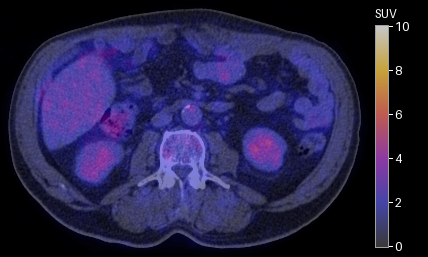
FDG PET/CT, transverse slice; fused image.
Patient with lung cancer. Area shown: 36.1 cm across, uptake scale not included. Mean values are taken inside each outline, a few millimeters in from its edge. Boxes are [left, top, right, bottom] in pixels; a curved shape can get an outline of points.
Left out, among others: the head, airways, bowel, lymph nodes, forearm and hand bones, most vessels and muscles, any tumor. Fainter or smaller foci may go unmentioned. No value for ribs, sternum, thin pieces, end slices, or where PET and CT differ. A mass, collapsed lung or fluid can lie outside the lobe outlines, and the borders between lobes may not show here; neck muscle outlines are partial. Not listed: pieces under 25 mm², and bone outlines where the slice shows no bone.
Abdomen.
The left kidney is at [243, 128, 285, 170], SUVmean 3.2, above the liver. The right kidney is at [75, 142, 124, 182], SUVmean 3.1, above the liver. Liver [41, 54, 114, 148]: SUVmean 2.6. Aorta [182, 105, 201, 124]: SUVmean 2.4, similar to the liver. The inferior vena cava is at [151, 111, 171, 127], SUVmean 1.9, below the liver. Left deep back muscles [189, 186, 247, 230]: SUVmean 1.1. Right deep back muscles [114, 186, 177, 227]: SUVmean 1.1. The left psoas is at [208, 134, 236, 173], SUVmean 1.0. Right psoas [131, 132, 156, 173]: SUVmean 1.0. Vertebrae (parts of two levels), [138, 131, 228, 188] and [168, 178, 174, 185] and [189, 178, 196, 187], SUVmean 2.3.
Increased uptake in or close to the left kidney lies at [251, 144, 259, 152] and [260, 139, 271, 147]; brightest of these: peak SUV 4.7 in this picture.